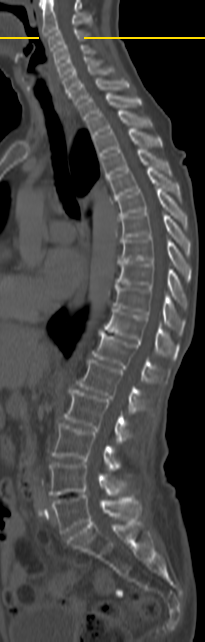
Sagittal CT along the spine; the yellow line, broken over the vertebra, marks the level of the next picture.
The line runs through the body of C3.
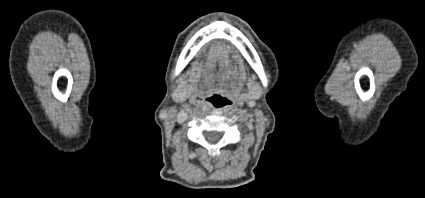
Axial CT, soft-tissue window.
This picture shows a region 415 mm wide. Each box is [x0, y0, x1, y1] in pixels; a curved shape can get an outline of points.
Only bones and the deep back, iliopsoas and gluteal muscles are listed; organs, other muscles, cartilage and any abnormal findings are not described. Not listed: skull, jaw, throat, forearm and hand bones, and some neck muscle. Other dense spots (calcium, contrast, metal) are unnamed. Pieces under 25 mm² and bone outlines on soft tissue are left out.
[{"structure": "C3 vertebra", "location": "[188, 115, 238, 156]"}, {"structure": "left humerus", "location": "[355, 66, 374, 100]"}, {"structure": "right humerus", "location": "[52, 67, 71, 101]"}]